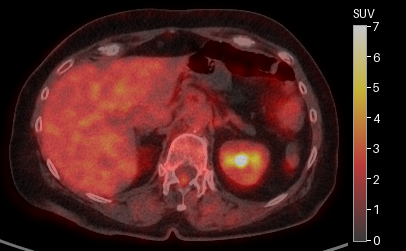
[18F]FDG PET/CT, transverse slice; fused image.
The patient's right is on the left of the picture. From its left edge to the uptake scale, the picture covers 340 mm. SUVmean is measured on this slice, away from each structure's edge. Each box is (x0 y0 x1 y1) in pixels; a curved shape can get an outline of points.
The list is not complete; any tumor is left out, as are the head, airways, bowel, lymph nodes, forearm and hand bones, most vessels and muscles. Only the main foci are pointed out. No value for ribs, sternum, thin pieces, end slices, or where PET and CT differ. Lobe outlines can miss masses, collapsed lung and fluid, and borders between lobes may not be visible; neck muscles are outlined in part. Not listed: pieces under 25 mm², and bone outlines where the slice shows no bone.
The slice passes through the abdomen.
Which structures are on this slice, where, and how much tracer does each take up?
Left adrenal gland: (216 114 230 129). Right adrenal gland at (137 130 152 142). Left kidney, (219 140 269 184), SUVmean 3.5. Liver (43 56 189 195): SUVmean 2.5. Stomach (185 51 230 89): SUVmean 0.7. The aorta is at (183 102 210 127), SUVmean 2.1. The inferior vena cava is at (136 108 170 129), SUVmean 2.0. Portal and splenic vein: (230 113 253 132). Left deep back muscles (188 195 251 226): SUVmean 1.3. The right deep back muscles are at (111 192 175 222), SUVmean 1.0. Vertebrae (parts of two levels), (163 134 206 196) and (178 204 184 210), SUVmean 2.2. Right ribs at (57 60 72 73) and (41 88 47 99) and (35 117 41 131) and (47 160 58 178) and (87 193 109 202). Left ribs: (280 53 292 63) and (299 82 305 93) and (310 109 316 121) and (308 148 316 167) and (207 172 213 187) and (266 194 285 205).
Increased uptake in or close to the left kidney lies at (225 153 259 167); peak above SUV 7, the top of the scale.